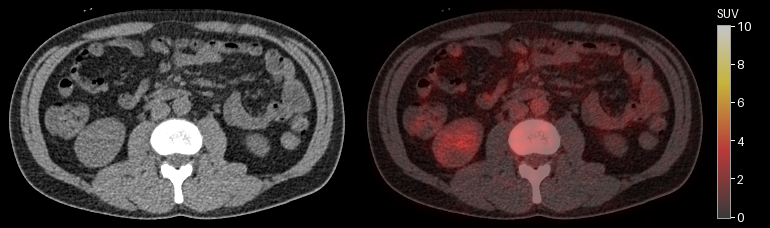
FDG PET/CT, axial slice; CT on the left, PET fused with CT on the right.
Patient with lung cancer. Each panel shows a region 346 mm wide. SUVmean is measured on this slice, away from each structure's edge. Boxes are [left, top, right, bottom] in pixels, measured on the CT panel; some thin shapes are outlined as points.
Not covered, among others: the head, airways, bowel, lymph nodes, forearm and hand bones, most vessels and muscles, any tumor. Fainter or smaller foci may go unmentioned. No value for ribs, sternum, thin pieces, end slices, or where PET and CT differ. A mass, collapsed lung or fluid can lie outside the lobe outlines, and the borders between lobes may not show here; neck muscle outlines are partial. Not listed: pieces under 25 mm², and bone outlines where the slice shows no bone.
The slice passes through the abdomen.
The left kidney is at [247, 135, 267, 154]. Right kidney [76, 118, 124, 167]: SUVmean 2.2. Aorta [173, 95, 190, 114]: SUVmean 2.1. Inferior vena cava [151, 103, 170, 119]: SUVmean 1.7. Left deep back muscles [185, 171, 258, 208]: SUVmean 0.5. Right deep back muscles, [96, 172, 172, 210], SUVmean 0.6. The left psoas is at [200, 118, 224, 159], SUVmean 0.6. The right psoas is at [128, 123, 152, 162], SUVmean 0.6. The vertebra is at [151, 120, 200, 153] and [161, 165, 191, 202].